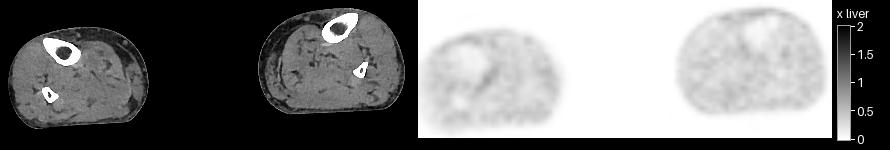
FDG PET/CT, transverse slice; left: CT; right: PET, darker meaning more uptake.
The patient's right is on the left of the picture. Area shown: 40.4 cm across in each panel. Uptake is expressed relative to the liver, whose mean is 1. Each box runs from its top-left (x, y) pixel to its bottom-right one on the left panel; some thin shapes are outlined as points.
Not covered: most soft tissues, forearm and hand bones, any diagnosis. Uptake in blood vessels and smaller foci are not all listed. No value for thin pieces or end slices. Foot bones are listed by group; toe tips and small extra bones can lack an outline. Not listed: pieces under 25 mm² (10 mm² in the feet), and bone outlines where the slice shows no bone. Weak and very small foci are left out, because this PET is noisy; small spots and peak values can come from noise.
The slice passes through the lower legs.
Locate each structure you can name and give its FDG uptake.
| Structure | Location | Uptake |
|---|---|---|
| left fibula | (353, 61) to (368, 77) | - |
| right fibula | (42, 87) to (57, 102) | - |
| left tibia | (321, 12) to (359, 43) | mean uptake 0.1 times the liver's |
| right tibia | (43, 38) to (80, 65) | mean uptake 0.2 times the liver's |